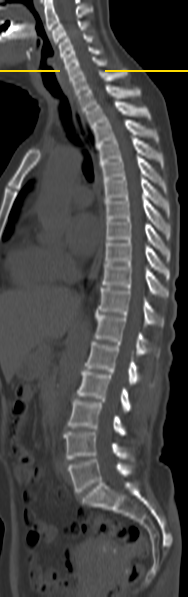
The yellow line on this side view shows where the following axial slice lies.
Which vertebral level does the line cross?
Level: C6.
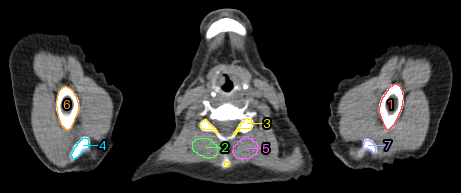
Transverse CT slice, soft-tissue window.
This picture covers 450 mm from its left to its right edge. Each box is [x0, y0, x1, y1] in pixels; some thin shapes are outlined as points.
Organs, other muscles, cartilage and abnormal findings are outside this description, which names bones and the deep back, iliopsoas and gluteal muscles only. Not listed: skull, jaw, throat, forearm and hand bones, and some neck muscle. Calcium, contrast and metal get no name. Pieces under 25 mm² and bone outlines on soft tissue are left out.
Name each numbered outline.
1: left humerus
2: right deep back muscles (part)
3: C7 vertebra
4: right scapula
5: left deep back muscles (part)
6: right humerus
7: left scapula
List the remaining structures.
C6 vertebra: [200, 101, 256, 120]